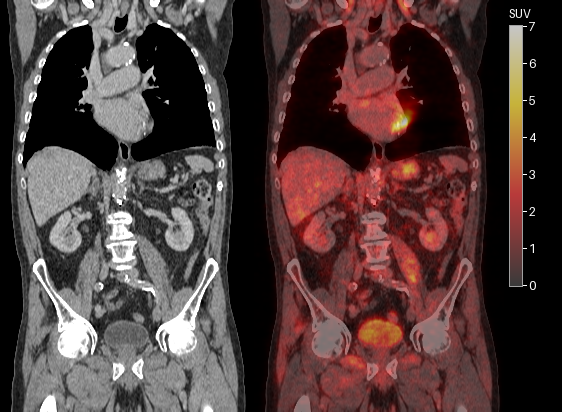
FDG PET/CT, coronal view; left: CT; right: fused PET/CT.
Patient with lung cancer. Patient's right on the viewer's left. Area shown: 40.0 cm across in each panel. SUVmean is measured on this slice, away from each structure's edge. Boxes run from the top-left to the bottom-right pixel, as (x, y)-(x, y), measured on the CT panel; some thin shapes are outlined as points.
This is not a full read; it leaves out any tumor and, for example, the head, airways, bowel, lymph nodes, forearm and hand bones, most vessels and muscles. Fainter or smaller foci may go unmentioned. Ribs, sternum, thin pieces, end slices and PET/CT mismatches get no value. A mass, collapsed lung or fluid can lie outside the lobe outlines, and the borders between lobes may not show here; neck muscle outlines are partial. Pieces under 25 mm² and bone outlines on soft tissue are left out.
The plane lies in the middle of the trunk.
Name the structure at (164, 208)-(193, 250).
Left kidney, SUVmean about 2.2.
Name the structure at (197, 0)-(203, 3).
Left humerus.
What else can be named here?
Left iliac artery: outline (125, 275) (127, 275) (131, 281) (137, 279) (138, 281) (148, 281) (151, 283) (158, 304) (149, 289) (145, 289) (137, 284) (130, 284) (127, 282)
Right common iliac vein: (99, 266)-(108, 278); SUVmean about 1.6
Liver: (26, 146)-(91, 226); SUVmean about 2.1
Right kidney: (49, 212)-(81, 252); SUVmean about 1.9
Left ilium and acetabulum: outline (208, 258) (212, 258) (216, 262) (217, 269) (202, 292) (198, 310) (194, 316) (193, 329) (174, 330) (168, 342) (167, 337) (165, 337) (165, 349) (161, 349) (156, 344) (156, 331) (164, 322) (171, 320) (182, 312) (183, 307) (201, 284); SUVmean about 0.8
Aorta: (105, 47)-(133, 66) and (112, 170)-(126, 201); SUVmean about 1.3
Right ribs: (73, 21)-(86, 27) and (56, 32)-(65, 36) and (46, 45)-(52, 51) and (39, 60)-(44, 66) and (34, 75)-(39, 83) and (29, 94)-(36, 102) and (25, 112)-(30, 123) and (20, 133)-(24, 141) and (18, 154)-(22, 162) and (21, 178)-(25, 186)
Left gluteus medius: (210, 275)-(224, 329); SUVmean about 1.1
Right gluteus medius: (28, 275)-(41, 334); SUVmean about 1.1
Right pubic bone: (113, 361)-(123, 379)
Left clavicle: (150, 0)-(158, 6)
Left femur: (168, 330)-(195, 355) and (202, 405)-(212, 411); SUVmean about 0.5
Spleen: (185, 155)-(212, 171); SUVmean about 1.4
Inferior vena cava: outline (98, 232) (100, 234) (100, 250) (102, 251) (102, 259) (104, 261) (101, 259) (100, 251) (96, 248) (94, 242) and (92, 169)-(95, 177)
Pulmonary artery: (95, 67)-(137, 95); SUVmean about 1.4
Left adrenal gland: (138, 182)-(149, 192)
Myocardium: (143, 120)-(154, 132); peak over SUV 7, where the scale ends
Right iliac artery: (94, 283)-(102, 289) and (95, 303)-(100, 310)
Left atrium: (96, 97)-(143, 138); SUVmean about 1.9
Right gluteus minimus: (40, 287)-(55, 336); SUVmean about 1.2
Portal and splenic vein: (159, 185)-(174, 192)
Right middle lobe: (29, 96)-(90, 126); SUVmean about 0.4
Left iliopsoas: outline (140, 240) (146, 240) (162, 258) (173, 292) (177, 292) (183, 287) (192, 287) (199, 276) (201, 268) (203, 268) (199, 286) (182, 305) (179, 312) (169, 319) (163, 319) (162, 317) (154, 285) (145, 269) (141, 256) and (187, 345)-(205, 374); SUVmean about 1.8
Left external iliac vein: (152, 305)-(160, 321)
Left iliac vein: (114, 268)-(137, 280)
Left pubic bone: (131, 358)-(142, 377); SUVmean about 1.4
Right adrenal gland: (84, 184)-(97, 198)
Urinary bladder: (104, 320)-(147, 347); peak SUV 4.3 in this picture
Left lower lobe: (131, 112)-(214, 160); SUVmean about 0.3
Right iliac vein: (95, 309)-(104, 317)
Right humerus: (31, 0)-(52, 8); SUVmean about 0.5
Left thyroid lobe: (127, 6)-(135, 29); SUVmean about 0.9
Right femur: (57, 330)-(88, 357) and (40, 395)-(55, 411); SUVmean about 0.4
Right upper lobe: (37, 26)-(92, 96); SUVmean about 0.4
Right thyroid lobe: (108, 11)-(118, 25)
Right clavicle: (83, 0)-(93, 8)
Left ribs: (157, 21)-(169, 27) and (177, 34)-(184, 40) and (191, 49)-(196, 55) and (199, 66)-(204, 74) and (205, 84)-(210, 93) and (208, 101)-(214, 111) and (213, 120)-(218, 130) and (216, 140)-(222, 151) and (219, 159)-(223, 168) and (217, 182)-(221, 188)
Vertebrae (parts of three levels): (108, 217)-(132, 239) and (106, 242)-(135, 261) and (117, 266)-(128, 269); SUVmean about 1.6
Right iliopsoas: (52, 251)-(98, 317) and (53, 360)-(66, 374); SUVmean about 0.9
Right lower lobe: (23, 118)-(116, 169); SUVmean about 0.2
Left upper lobe: (136, 24)-(208, 123); SUVmean about 0.3
Left gluteus minimus: (199, 290)-(212, 332); SUVmean about 0.7
Right ilium and acetabulum: outline (39, 258) (42, 258) (44, 262) (46, 278) (53, 291) (69, 305) (69, 308) (76, 315) (85, 318) (95, 331) (96, 345) (92, 353) (90, 351) (90, 343) (83, 336) (76, 332) (63, 334) (61, 330) (58, 330) (59, 318) (54, 302) (33, 271) (33, 264); SUVmean about 0.8
Stomach: (138, 161)-(165, 179); SUVmean about 3.0
Increased uptake in or close to the urinary bladder lies at (109, 330)-(119, 338); peak SUV 4.3 in this picture.
A focus of increased uptake lies in the lower neck, left of the midline, next to the left clavicle, at (144, 0)-(154, 12); peak SUV 3.6 in this picture. Focal uptake in the lower neck, right of the midline, next to the right clavicle, at (92, 0)-(98, 10): peak SUV 3.2 in this picture.